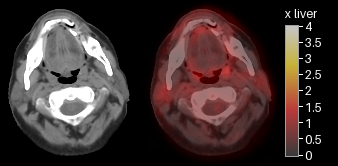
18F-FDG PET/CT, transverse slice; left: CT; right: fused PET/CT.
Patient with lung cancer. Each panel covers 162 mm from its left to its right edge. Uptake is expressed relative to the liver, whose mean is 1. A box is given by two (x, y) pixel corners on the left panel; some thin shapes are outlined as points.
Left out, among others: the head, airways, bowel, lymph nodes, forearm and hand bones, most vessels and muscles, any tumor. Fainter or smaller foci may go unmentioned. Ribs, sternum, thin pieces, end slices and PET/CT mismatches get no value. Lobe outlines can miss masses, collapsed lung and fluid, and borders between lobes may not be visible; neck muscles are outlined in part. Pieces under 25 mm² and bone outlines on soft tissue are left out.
Level of the upper cervical spine.
Cervical vertebrae (parts of two levels) at (80, 87)-(93, 101) and (62, 88)-(81, 99) and outline (61, 91) (63, 98) (57, 110) (64, 116) (75, 116) (92, 105) (92, 109) (77, 124) (68, 123) (52, 113) (49, 96) (53, 92) and (37, 99)-(42, 106).
A focus of increased uptake lies at the level of the upper neck, left of the midline, in front of the spine, at (82, 68)-(86, 73); up to 1.5 x liver.